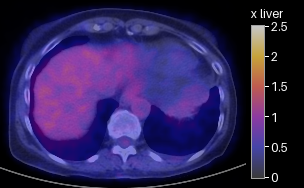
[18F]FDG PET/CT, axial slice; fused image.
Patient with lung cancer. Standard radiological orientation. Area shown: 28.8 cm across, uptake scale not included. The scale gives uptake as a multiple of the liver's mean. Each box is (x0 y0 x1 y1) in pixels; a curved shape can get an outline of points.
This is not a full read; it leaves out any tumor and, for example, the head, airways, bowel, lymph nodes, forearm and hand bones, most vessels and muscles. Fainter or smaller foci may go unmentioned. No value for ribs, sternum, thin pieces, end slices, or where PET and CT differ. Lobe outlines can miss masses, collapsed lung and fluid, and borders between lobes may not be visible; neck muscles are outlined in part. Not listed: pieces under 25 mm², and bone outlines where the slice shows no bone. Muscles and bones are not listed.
Lower chest and upper abdomen.
The liver is at (33 47 131 138), here 1.0 times the whole liver's mean. The left lower lobe is at (143 88 218 155), mean uptake 0.4 times the liver's. Right lower lobe outline 105,99 112,99 117,105 105,120 98,148 85,159 67,159 55,155 41,143 32,128 31,117 46,139 53,142 75,142 88,133 99,114 99,104 and (31 53 52 80): mean uptake 0.5 times the liver's. Right middle lobe: (49 37 85 53). Spleen at (169 90 194 115). Right ventricle at (170 53 191 69). Aorta (131 98 150 118): mean uptake 0.8 times the liver's. Inferior vena cava, (96 83 114 96), mean uptake 0.8 times the liver's.